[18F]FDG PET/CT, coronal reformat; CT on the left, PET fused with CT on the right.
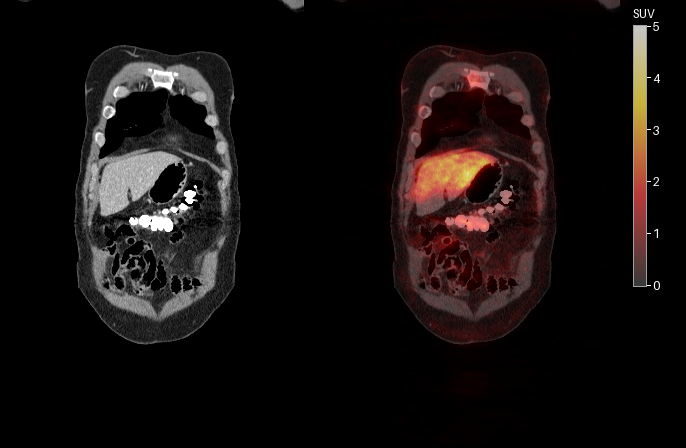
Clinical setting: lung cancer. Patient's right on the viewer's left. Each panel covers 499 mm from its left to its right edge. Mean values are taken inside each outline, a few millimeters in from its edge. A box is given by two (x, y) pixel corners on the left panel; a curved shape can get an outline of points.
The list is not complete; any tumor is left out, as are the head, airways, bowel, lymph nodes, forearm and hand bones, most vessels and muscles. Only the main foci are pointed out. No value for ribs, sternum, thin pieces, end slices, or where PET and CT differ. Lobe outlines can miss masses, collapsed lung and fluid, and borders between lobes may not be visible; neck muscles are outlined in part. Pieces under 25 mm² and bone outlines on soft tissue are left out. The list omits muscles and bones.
The plane lies in the front part of the trunk.
Anatomy and uptake:
Liver: (99, 151)-(180, 215); SUVmean 2.3
Right middle lobe: (100, 106)-(162, 156); SUVmean 0.3
Left upper lobe: (171, 96)-(213, 137); SUVmean 0.3
Right upper lobe: (117, 91)-(166, 109); SUVmean 0.3
Stomach: (148, 161)-(185, 204); SUVmean 0.3